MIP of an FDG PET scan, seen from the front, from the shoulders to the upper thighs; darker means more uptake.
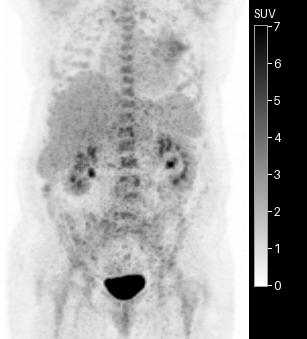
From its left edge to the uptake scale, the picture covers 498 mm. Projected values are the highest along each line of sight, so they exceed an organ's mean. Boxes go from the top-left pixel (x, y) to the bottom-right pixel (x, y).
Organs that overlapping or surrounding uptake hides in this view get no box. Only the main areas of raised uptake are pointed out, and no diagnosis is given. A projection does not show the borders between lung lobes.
[{"structure": "liver", "location": "(34, 69) to (162, 183)", "uptake": "projected value about SUV 2.5"}, {"structure": "spleen", "location": "(145, 91) to (201, 140)", "uptake": "projected value about SUV 2.2"}, {"structure": "left kidney", "location": "(150, 130) to (198, 195)", "uptake": "peak SUV 5.7 in this picture"}, {"structure": "right kidney", "location": "(61, 139) to (106, 200)", "uptake": "peak SUV 6.9 in this picture"}, {"structure": "urinary bladder", "location": "(102, 271) to (146, 306)", "uptake": "peak over SUV 7, where the scale ends"}]
Focal uptake in the chest, left of the midline, at (162, 37) to (186, 63): peak SUV 4.0 in this picture.